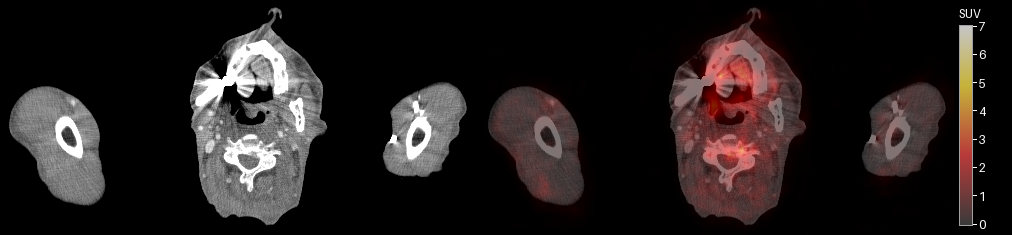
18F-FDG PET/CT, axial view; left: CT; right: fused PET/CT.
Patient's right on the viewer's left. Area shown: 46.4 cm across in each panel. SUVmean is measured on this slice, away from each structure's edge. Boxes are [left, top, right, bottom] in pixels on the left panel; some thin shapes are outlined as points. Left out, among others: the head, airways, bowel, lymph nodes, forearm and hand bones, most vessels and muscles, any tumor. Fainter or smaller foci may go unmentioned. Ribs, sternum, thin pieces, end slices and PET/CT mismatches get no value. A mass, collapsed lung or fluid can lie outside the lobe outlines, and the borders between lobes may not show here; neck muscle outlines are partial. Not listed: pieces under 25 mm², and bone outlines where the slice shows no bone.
Level of the upper cervical spine.
The left humerus is at [406, 110, 431, 159], mean SUV 0.4. The right humerus is at [55, 115, 82, 158], mean SUV 0.3. The cervical vertebrae (parts of two levels) are at [244, 134, 256, 138] and [224, 140, 279, 190], mean SUV 2.0.
There is a focus of increased uptake at the level of the upper neck, over 4 cm in front of the spine, near the midline (SUV up to 3.5 here), at [239, 70, 247, 78]. A focus of increased uptake lies at the level of the upper neck, right of the midline, in front of the spine, at [231, 99, 239, 114]; SUV up to 3.1 here. There is a focus of increased uptake at the level of the upper neck, over 4 cm in front of the spine (SUV up to 3.0 here), at [249, 65, 272, 82].